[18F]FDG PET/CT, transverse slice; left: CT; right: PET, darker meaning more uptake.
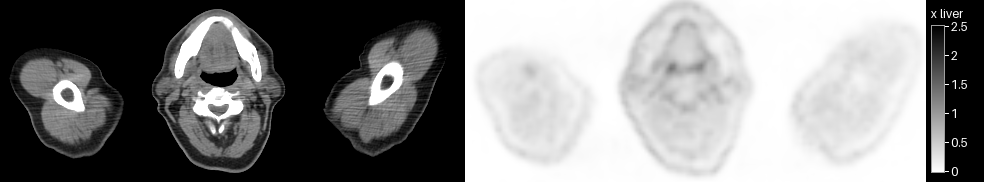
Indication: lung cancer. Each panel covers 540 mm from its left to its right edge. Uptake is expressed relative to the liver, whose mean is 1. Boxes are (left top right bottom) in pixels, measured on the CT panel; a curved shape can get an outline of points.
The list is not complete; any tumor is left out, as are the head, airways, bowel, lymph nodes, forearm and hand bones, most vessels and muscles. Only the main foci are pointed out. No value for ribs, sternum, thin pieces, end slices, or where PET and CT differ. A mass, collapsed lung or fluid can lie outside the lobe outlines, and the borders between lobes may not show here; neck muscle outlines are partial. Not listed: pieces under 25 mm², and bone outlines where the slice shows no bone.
Level of the upper cervical spine.
Structures:
- Left humerus: (370 63 402 103); mean uptake 0.2 times the liver's
- Right humerus: (53 80 83 111); mean uptake 0.4 times the liver's
- Cervical vertebrae (parts of two levels): (212 88 223 93) and (194 92 242 119)